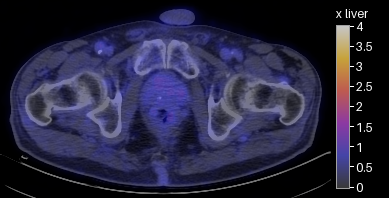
PET/CT with FDG, axial slice; PET fused with CT.
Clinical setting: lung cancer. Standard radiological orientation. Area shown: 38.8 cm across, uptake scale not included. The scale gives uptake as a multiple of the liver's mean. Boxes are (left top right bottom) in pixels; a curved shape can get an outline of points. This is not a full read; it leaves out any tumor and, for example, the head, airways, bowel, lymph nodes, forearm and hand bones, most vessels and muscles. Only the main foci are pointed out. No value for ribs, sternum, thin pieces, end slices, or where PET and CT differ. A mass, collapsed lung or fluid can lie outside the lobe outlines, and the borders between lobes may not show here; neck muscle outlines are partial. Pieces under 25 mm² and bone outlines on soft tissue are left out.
Pelvis.
[{"structure": "left femoral artery", "location": "(231 49 241 58)"}, {"structure": "right femoral artery", "location": "(94 42 103 53)"}, {"structure": "left femoral vein", "location": "(220 49 230 59)"}, {"structure": "right femoral vein", "location": "(104 47 112 54)"}, {"structure": "left gluteus maximus", "location": "outline 291,129 298,130 298,137 283,149 195,173 183,173 180,169 184,158", "uptake": "about 0.3 x liver"}, {"structure": "right gluteus maximus", "location": "outline 31,127 68,134 124,153 134,158 138,167 125,171 85,157 46,150 31,136", "uptake": "about 0.3 x liver"}, {"structure": "left iliopsoas muscle", "location": "(245 56 270 75)", "uptake": "about 0.3 x liver"}, {"structure": "right iliopsoas muscle", "location": "(63 51 91 69)", "uptake": "about 0.3 x liver"}, {"structure": "left acetabulum and ischium", "location": "(208 93 242 141)", "uptake": "about 0.2 x liver"}, {"structure": "left pubis", "location": "(167 40 198 78)", "uptake": "about 0.4 x liver"}, {"structure": "right acetabulum and ischium", "location": "(87 90 121 138)", "uptake": "about 0.3 x liver"}, {"structure": "right pubis", "location": "(134 40 165 74)", "uptake": "about 0.5 x liver"}, {"structure": "left femur", "location": "(223 73 304 124)", "uptake": "about 0.1 x liver"}, {"structure": "right femur", "location": "(25 70 107 125)", "uptake": "about 0.2 x liver"}]